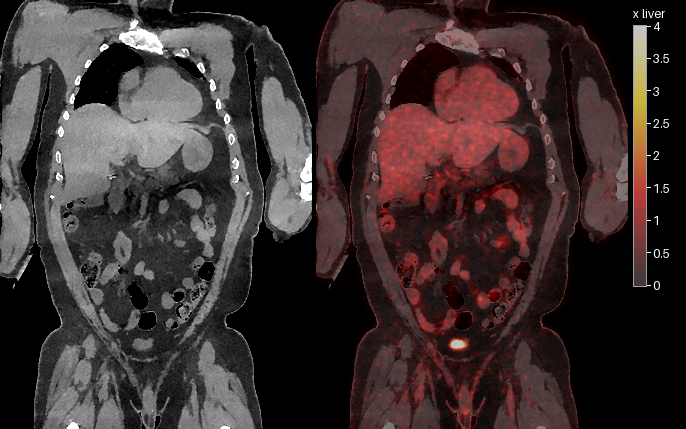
[18F]FDG PET/CT, coronal slice; left: CT; right: fused PET/CT.
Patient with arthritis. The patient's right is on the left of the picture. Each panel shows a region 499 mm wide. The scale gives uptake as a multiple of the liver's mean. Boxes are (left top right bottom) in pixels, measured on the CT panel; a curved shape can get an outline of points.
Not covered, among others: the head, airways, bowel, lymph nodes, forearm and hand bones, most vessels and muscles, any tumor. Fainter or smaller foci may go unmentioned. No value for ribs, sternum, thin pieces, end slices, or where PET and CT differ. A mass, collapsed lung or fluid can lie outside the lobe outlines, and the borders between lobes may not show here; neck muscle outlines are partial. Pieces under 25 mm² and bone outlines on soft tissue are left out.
The plane lies in the front part of the trunk.
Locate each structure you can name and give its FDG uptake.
| Structure | Location | Uptake |
|---|---|---|
| urinary bladder | (135 344 148 348) | - |
| liver | (60 103 198 203) | here 1.0 times the whole liver's mean |
| right middle lobe | (74 71 118 107) | mean uptake 0.2 times the liver's |
| left upper lobe | outline 177,55 195,64 205,78 201,75 198,77 183,67 175,59 | - |
| right upper lobe | (82 41 141 75) | mean uptake 0.2 times the liver's |
| pancreas | outline 168,173 178,176 177,182 161,183 156,187 147,187 144,192 137,195 133,193 135,184 144,185 149,178 162,178 | mean uptake 0.5 times the liver's |
| stomach | (182 134 212 170) and (155 165 167 177) | mean uptake 0.8 times the liver's |
| myocardium | (171 81 201 117) | mean uptake 1.0 times the liver's |
| right atrium | (119 74 137 114) | mean uptake 0.8 times the liver's |
| left ventricle | (181 90 196 110) | mean uptake 0.9 times the liver's |
| right ventricle | (134 66 187 120) | mean uptake 0.9 times the liver's |
| right clavicle | (128 19 137 28) | - |
| left femur | (220 424 231 428) | - |
| right femur | (65 420 78 428) | - |
| left humerus | (300 153 311 180) | mean uptake 0.1 times the liver's |
| sternum | (132 29 162 54) | - |
| right ribs | (119 33 131 45) and (100 44 107 50) and (85 60 90 67) and (75 76 79 84) and (69 94 73 103) and (63 111 67 119) and (58 126 62 137) and (56 151 60 163) and (56 173 61 180) | - |
| left ribs | (179 49 187 57) and (197 63 203 73) and (210 80 213 90) and (216 100 219 108) and (224 114 229 123) and (229 134 234 144) and (232 159 238 168) | - |